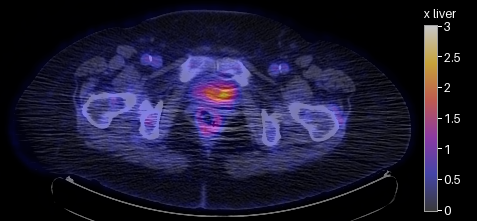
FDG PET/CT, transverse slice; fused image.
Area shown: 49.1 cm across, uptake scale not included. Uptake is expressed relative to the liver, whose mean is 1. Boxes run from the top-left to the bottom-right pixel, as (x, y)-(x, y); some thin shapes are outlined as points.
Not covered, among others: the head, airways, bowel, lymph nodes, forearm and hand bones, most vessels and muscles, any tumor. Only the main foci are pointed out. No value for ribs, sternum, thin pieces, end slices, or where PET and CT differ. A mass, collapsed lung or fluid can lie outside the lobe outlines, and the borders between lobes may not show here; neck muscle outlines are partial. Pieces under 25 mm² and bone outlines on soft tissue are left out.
Pelvic level.
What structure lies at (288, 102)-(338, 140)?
Left femur, mean uptake 0.4 times the liver's.
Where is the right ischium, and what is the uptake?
At (139, 101)-(162, 139); mean uptake 0.7 times the liver's.
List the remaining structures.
Right pubic bone: (179, 57)-(211, 81)
Left iliopsoas: (288, 77)-(313, 99); mean uptake 0.3 times the liver's
Right femoral vein: (152, 56)-(161, 66)
Left femoral artery: (279, 64)-(288, 73)
Right gluteus maximus: (83, 129)-(186, 172); mean uptake 0.3 times the liver's
Urinary bladder: (191, 71)-(230, 95); peak uptake 2.2 times the liver's mean
Left gluteus maximus: (228, 146)-(327, 177); mean uptake 0.3 times the liver's
Left ischium: (261, 109)-(280, 145); mean uptake 0.5 times the liver's
Right iliopsoas: (115, 65)-(138, 84); mean uptake 0.3 times the liver's
Right femoral artery: (141, 54)-(150, 64)
Left pubic bone: (217, 59)-(249, 85); mean uptake 0.6 times the liver's
Right femur: (82, 92)-(136, 127); mean uptake 0.5 times the liver's
Left femoral vein: (268, 64)-(279, 75)
On PET there is increased uptake at (218, 91)-(228, 98), in or next to the urinary bladder (peak uptake 2.5 times the liver's mean).